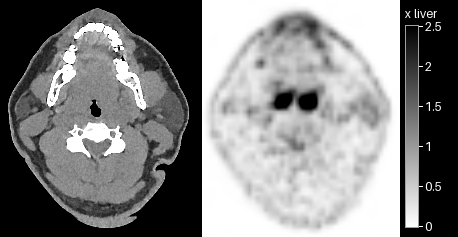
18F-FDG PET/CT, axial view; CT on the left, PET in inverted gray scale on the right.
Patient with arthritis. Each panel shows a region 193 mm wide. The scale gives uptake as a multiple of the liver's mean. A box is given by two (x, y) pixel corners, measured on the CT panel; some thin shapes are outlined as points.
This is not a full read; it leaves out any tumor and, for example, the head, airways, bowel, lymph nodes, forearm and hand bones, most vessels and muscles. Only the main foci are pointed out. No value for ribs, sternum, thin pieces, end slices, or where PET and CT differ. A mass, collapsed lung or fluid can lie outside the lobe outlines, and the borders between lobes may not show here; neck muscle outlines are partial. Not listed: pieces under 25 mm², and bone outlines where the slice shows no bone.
Level of the middle cervical spine.
Outlined structures:
Cervical vertebrae (parts of two levels): (83, 124)-(109, 143) and (68, 127)-(78, 134) and (116, 127)-(122, 137) and (67, 141)-(72, 152) and (110, 144)-(124, 152) and (71, 147)-(82, 152); mean uptake 0.8 times the liver's
There is a focus of increased uptake at the level of the middle of the neck, near the midline, in front of the spine (peak above 2.5 times the liver's mean, the top of the scale), at (68, 83)-(116, 112). Focal uptake at the level of the middle of the neck, over 4 cm in front of the spine, near the midline, at (89, 17)-(121, 47): peak uptake 2.1 times the liver's mean. A focus of increased uptake lies at the level of the middle of the neck, over 4 cm in front of the spine, at (72, 19)-(86, 34); peak uptake 2.0 times the liver's mean.